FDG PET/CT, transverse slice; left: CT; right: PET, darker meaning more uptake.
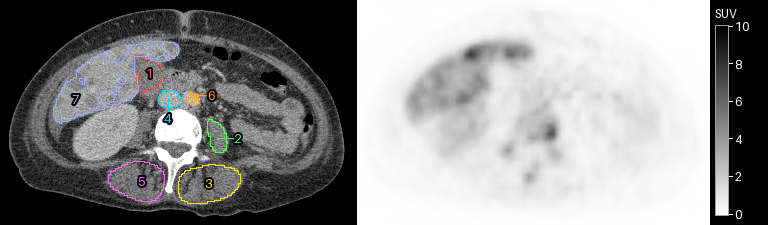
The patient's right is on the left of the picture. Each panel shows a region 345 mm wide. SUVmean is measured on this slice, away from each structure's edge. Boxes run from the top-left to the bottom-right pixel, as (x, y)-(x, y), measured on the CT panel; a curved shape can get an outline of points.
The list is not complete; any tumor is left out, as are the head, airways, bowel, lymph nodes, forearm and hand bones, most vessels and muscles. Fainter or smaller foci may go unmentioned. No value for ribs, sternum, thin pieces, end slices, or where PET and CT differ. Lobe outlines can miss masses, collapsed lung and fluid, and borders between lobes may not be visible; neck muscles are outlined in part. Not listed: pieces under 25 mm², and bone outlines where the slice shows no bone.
Abdominal level.
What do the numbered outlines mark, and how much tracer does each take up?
1: gallbladder, SUVmean 1.0, well below the liver
2: left psoas, SUVmean 0.6
3: left deep back muscles, SUVmean 0.8
4: inferior vena cava, SUVmean 1.6, below the liver
5: right deep back muscles, SUVmean 0.8
6: aorta
7: liver, SUVmean 3.2
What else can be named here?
Right kidney: (73, 104)-(138, 160); SUVmean 2.0, below the liver
Left common iliac artery: (193, 97)-(197, 104)
Right common iliac artery: (184, 93)-(189, 98)
Right psoas: (132, 111)-(152, 146); SUVmean 0.8
Vertebra: (156, 110)-(201, 143) and outline (157, 150) (162, 150) (174, 159) (181, 158) (185, 153) (193, 152) (195, 155) (192, 163) (186, 163) (176, 170) (170, 192) (165, 189) (168, 167) (157, 157); SUVmean 3.0
Increased uptake in or close to the right kidney lies at (101, 95)-(111, 101); peak SUV 5.2 in this picture.
Further areas of uptake in the abdomen or pelvis: (107, 47)-(125, 61) and (149, 48)-(160, 56); highest among them: peak SUV 7.6 in this picture.